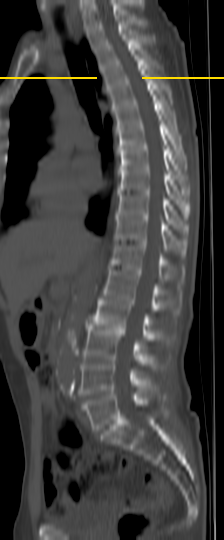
Sagittal CT along the spine; the yellow line, broken over the vertebra, marks the level of the next picture.
The slice is at T4.
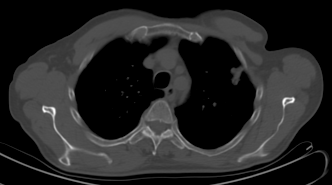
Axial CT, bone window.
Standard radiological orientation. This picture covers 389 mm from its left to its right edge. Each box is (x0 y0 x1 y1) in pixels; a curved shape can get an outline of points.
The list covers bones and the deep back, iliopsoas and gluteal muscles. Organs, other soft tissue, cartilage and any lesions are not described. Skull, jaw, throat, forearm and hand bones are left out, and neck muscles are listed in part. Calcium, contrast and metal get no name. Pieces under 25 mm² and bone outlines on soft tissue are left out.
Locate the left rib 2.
At (234 48 246 67).
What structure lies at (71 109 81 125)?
Right rib 4.
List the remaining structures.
Right rib 2: (79 54 92 71)
Left scapula: outline 284,97 293,97 294,101 285,106 284,116 281,123 276,132 265,145 267,153 265,155 251,155 239,161 237,159 240,155 255,150 276,131 283,114 282,99
Left rib 5: outline 175,120 180,134 193,146 205,151 214,151 241,133 243,136 227,150 215,155 207,155 184,146 172,128
Right rib 3: (69 89 74 100)
Right scapula: outline 43,105 55,108 56,127 69,142 92,151 102,151 111,160 101,155 73,150 68,155 68,165 60,162 58,158 64,149 63,142 54,129 51,116 42,110
Right rib 5: outline 142,119 145,125 123,143 104,146 92,141 89,136 92,134 106,140 118,139 134,130
T4: (145 100 172 123) and (145 132 172 153)
Part of T5: (129 126 152 143) and (170 136 183 148) and (162 129 171 133)
Left rib 4: (250 109 259 124)
Left rib 3: (256 88 262 99)
Sternum: (145 23 191 38)
Right paraspinal muscles: (130 139 151 155)
Left paraspinal muscles: (160 141 183 157)